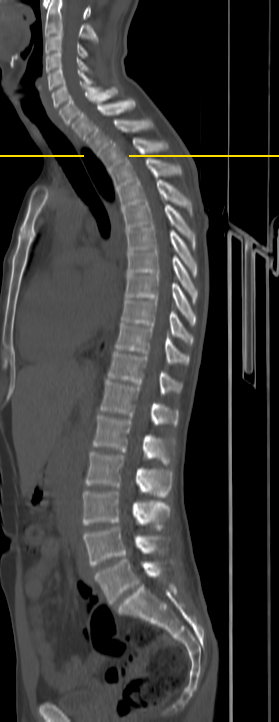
The yellow line on this side view shows where the following axial slice lies.
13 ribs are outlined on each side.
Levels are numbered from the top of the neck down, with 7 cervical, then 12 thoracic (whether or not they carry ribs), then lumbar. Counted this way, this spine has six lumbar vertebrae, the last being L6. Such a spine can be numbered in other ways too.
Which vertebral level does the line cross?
The line crosses the T3 vertebral body.
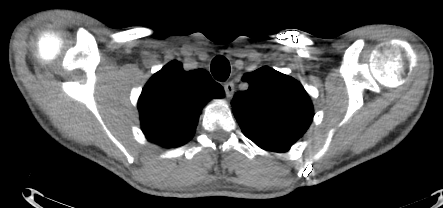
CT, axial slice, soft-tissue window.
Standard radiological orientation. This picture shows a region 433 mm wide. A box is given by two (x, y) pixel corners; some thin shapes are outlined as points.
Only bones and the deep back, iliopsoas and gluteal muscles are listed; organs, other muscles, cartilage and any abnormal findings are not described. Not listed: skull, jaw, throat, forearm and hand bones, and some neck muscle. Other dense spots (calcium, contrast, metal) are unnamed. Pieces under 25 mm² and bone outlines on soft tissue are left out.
Structures:
- T3: (203, 102)-(234, 130)
- Part of T4: (223, 134)-(253, 157) and (199, 136)-(214, 147) and (186, 147)-(198, 157)
- Left rib 1: (274, 68)-(289, 74)
- Left rib 2: (305, 86)-(317, 98)
- Left rib 3: (313, 112)-(321, 124)
- Left rib 4: outline (237, 134) (269, 153) (286, 153) (292, 146) (300, 143) (304, 146) (297, 158) (287, 159) (272, 153) (268, 155) (256, 153)
- Right rib 1: (151, 66)-(160, 73)
- Right rib 2: (131, 88)-(140, 105)
- Right rib 3: (133, 128)-(145, 143)
- Right rib 4: (166, 150)-(186, 156)
- Left clavicle: (278, 32)-(311, 56)
- Right clavicle: (111, 29)-(147, 41)
- Left humerus: (369, 40)-(416, 86)
- Right humerus: (35, 30)-(62, 62)
- Left scapula: (340, 40)-(378, 124) and (298, 161)-(311, 176) and (314, 131)-(332, 157)
- Right scapula: outline (80, 29) (93, 37) (97, 47) (93, 95) (97, 111) (107, 129) (131, 156) (131, 161) (92, 112) (60, 85) (61, 82) (78, 82) (85, 78) (82, 69) (66, 69) (63, 65) (67, 50) (77, 43) and (29, 29)-(44, 56)
- Left paraspinal muscles: (223, 151)-(253, 176)
- Right paraspinal muscles: (183, 149)-(214, 174)